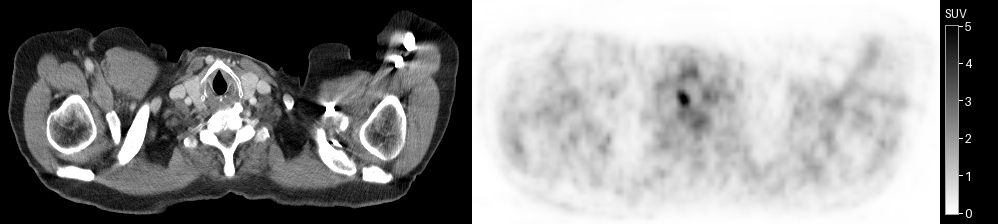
FDG PET/CT, transverse slice; left: CT; right: PET, darker meaning more uptake.
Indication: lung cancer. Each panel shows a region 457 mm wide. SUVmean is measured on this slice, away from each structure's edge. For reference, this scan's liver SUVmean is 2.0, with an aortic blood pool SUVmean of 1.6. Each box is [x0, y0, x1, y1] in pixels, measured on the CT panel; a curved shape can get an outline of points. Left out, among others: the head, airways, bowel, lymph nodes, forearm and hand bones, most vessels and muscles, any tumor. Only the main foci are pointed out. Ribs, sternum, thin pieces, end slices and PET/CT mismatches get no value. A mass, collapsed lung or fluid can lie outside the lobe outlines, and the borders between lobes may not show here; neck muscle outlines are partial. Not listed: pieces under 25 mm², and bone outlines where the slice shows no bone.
Level of the lower cervical spine.
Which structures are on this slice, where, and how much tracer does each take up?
Left thyroid lobe: [241, 74, 257, 99]. Right thyroid lobe [185, 78, 203, 107]: SUVmean 1.8, similar to the liver. Left deep back muscles (part) [237, 143, 262, 170]: SUVmean 1.2. The right deep back muscles (part) are at [191, 148, 221, 171], SUVmean 1.1. Left clavicle, [315, 130, 355, 174], SUVmean 1.5. Right clavicle, [117, 104, 148, 164], SUVmean 1.3. Left humerus [359, 95, 405, 159]: SUVmean 1.0. Right humerus [47, 95, 96, 154]: SUVmean 1.1. Left scapula, [362, 165, 389, 182] and [339, 117, 347, 130], SUVmean 0.8. Right scapula, [58, 166, 94, 180] and [107, 113, 121, 148], SUVmean 1.1. Vertebrae (parts of two levels), outline 236,105 241,108 240,118 256,118 258,122 251,126 253,134 236,145 231,154 233,174 226,174 222,149 203,142 200,132 189,128 202,123 201,130 207,131 206,121 212,115 and [257, 128, 268, 140] and [185, 137, 196, 147], SUVmean 2.6.
There is a focus of increased uptake in the lower neck, right of the midline, next to the spine and the right thyroid lobe (peak above SUV 5, the top of the scale), at [205, 90, 218, 116]. Focal uptake in the lower neck, near the midline, in front of the spine, at [210, 69, 224, 78]: peak SUV 3.1 in this picture.